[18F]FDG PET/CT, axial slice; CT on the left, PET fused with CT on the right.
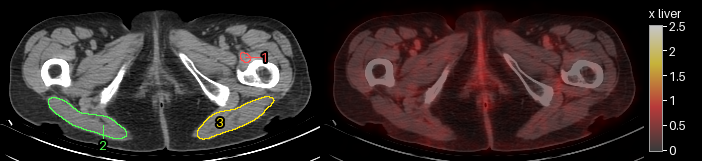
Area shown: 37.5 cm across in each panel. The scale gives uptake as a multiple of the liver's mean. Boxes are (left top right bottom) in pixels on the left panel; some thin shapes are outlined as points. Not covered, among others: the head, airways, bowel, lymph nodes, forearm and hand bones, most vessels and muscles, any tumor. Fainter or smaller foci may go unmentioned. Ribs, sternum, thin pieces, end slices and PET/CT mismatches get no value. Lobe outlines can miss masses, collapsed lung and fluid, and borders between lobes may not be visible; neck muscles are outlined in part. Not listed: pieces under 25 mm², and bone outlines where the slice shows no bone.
Pelvis.
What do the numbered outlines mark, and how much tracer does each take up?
1: left iliopsoas
2: right gluteus maximus, mean uptake 0.3 times the liver's
3: left gluteus maximus, mean uptake 0.3 times the liver's
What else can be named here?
Left inferior pubic (ischiopubic) ramus and ischium: outline 180,53 205,77 228,89 224,105 209,98 181,60; mean uptake 0.1 times the liver's
Right inferior pubic (ischiopubic) ramus and ischium: outline 124,65 126,68 115,92 105,103 101,103 100,94 113,81
Left femur: (238 59 279 88); mean uptake 0.1 times the liver's
Right femur: (41 58 70 86); mean uptake 0.2 times the liver's